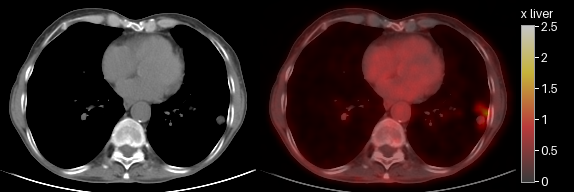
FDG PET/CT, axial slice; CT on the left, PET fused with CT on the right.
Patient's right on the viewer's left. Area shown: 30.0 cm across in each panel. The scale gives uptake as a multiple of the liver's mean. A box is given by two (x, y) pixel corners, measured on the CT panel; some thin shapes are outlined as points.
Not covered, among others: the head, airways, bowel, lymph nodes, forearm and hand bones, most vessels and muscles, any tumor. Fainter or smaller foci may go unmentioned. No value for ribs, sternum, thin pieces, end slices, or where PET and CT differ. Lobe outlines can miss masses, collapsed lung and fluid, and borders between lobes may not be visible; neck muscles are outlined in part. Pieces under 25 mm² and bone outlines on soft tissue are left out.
Thoracic level.
Outlined structures:
Left lower lobe: (147, 77)-(228, 166); mean uptake 0.2 times the liver's
Right lower lobe: (27, 85)-(123, 167); mean uptake 0.2 times the liver's
Right middle lobe: (28, 22)-(120, 94); mean uptake 0.2 times the liver's
Left upper lobe: (171, 26)-(225, 84); mean uptake 0.2 times the liver's
Myocardium: (146, 53)-(183, 92)
Left atrium: (116, 78)-(162, 100); mean uptake 0.7 times the liver's
Right atrium: (100, 43)-(134, 82); mean uptake 0.7 times the liver's
Left ventricle: (140, 62)-(168, 87); mean uptake 0.7 times the liver's
Right ventricle: (123, 36)-(172, 63); mean uptake 0.6 times the liver's
Aorta: (130, 101)-(150, 121); mean uptake 0.8 times the liver's
Left deep back muscles: (131, 166)-(164, 179); mean uptake 0.3 times the liver's
Right deep back muscles: (92, 164)-(122, 178)
Sternum: (125, 22)-(143, 30)
Vertebrae (parts of two levels): (116, 119)-(142, 134) and (111, 130)-(144, 147) and (114, 149)-(120, 154) and (135, 150)-(141, 154) and (102, 154)-(149, 168)
Right ribs: (44, 24)-(63, 44) and (26, 67)-(32, 80) and (22, 95)-(26, 113) and (27, 130)-(38, 154) and (68, 165)-(89, 173)
Left ribs: (210, 37)-(228, 60) and (228, 79)-(234, 92) and (227, 107)-(233, 125) and (209, 140)-(222, 158) and (146, 143)-(154, 155) and (165, 165)-(184, 172)